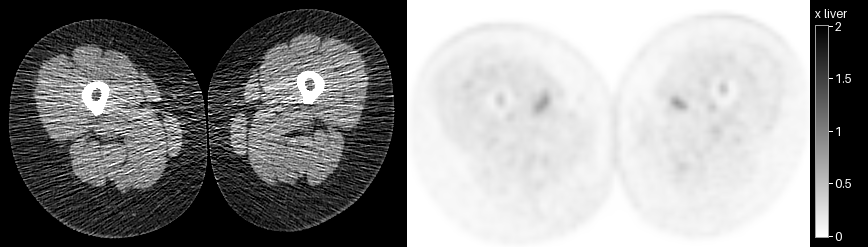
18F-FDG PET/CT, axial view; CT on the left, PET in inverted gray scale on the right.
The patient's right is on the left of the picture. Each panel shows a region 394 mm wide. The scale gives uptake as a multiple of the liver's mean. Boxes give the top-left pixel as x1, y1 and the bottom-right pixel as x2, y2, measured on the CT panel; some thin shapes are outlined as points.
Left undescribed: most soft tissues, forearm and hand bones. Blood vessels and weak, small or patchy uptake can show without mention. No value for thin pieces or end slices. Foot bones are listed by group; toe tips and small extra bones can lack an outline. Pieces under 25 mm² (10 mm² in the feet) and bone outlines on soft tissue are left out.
Thigh level.
The left femur is at x1=296 y1=70 x2=324 y2=103, mean uptake 0.2 times the liver's. Right femur, x1=81 y1=81 x2=109 y2=115, mean uptake 0.2 times the liver's.